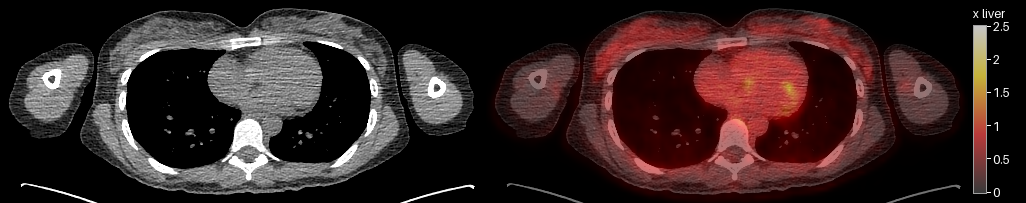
FDG PET/CT, axial slice; left: CT; right: fused PET/CT.
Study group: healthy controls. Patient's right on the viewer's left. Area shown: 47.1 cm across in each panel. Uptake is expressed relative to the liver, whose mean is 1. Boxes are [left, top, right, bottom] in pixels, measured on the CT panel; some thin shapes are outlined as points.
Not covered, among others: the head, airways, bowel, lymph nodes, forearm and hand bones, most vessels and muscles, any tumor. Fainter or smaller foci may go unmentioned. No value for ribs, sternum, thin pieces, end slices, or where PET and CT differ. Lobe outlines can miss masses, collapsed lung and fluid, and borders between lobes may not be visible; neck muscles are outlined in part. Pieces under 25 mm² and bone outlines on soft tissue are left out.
The slice passes through the chest.
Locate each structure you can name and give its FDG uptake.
Left lower lobe [270, 65, 370, 162]: mean uptake 0.3 times the liver's. The right lower lobe is at [127, 91, 240, 168], mean uptake 0.3 times the liver's. Right middle lobe [127, 49, 223, 99]: mean uptake 0.2 times the liver's. The left upper lobe is at [305, 42, 359, 88], mean uptake 0.2 times the liver's. The myocardium is at outline 300,52 314,56 323,73 319,97 306,108 295,108 293,104 308,98 315,86 315,69 311,63 300,60 283,71 267,75 263,82 261,79 270,67. Left atrium, [244, 87, 291, 111], mean uptake 0.8 times the liver's. Right atrium [207, 58, 254, 103]: mean uptake 0.8 times the liver's. Left ventricle [264, 61, 315, 103]: mean uptake 0.9 times the liver's. Right ventricle [243, 47, 299, 79]: mean uptake 0.8 times the liver's. Aorta, [264, 117, 283, 136], mean uptake 0.8 times the liver's. Left deep back muscles [255, 166, 297, 182]: mean uptake 0.4 times the liver's. Right deep back muscles [209, 166, 243, 182]: mean uptake 0.4 times the liver's. Left humerus, [428, 77, 445, 97], mean uptake 0.2 times the liver's. Right humerus, [42, 69, 61, 88], mean uptake 0.2 times the liver's. The sternum is at [230, 37, 260, 48]. Vertebrae (parts of two levels) [233, 120, 263, 151] and [256, 155, 265, 160] and [229, 158, 266, 172]: mean uptake 0.6 times the liver's. Right ribs at [139, 50, 157, 60] and [121, 69, 131, 83] and [119, 92, 125, 109] and [123, 120, 137, 149] and [149, 158, 175, 172]. Left ribs at [320, 41, 342, 48] and [358, 56, 368, 68] and [370, 80, 377, 95] and [366, 110, 376, 135] and [332, 146, 356, 166] and [264, 148, 276, 159].